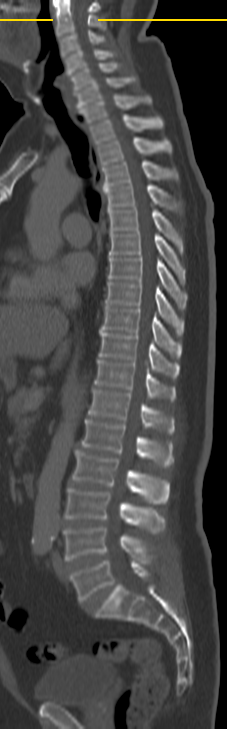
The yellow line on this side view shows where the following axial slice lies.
The slice is at C2.
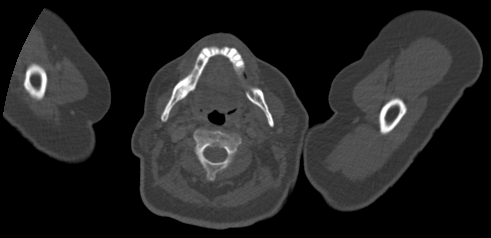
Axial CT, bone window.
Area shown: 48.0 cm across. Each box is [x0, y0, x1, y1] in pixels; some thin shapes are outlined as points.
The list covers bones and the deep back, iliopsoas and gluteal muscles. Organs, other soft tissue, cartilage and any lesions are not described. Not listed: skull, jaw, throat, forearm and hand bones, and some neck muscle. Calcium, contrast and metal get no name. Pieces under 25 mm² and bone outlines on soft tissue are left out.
[{"structure": "C2", "location": "[194, 129, 240, 180]"}, {"structure": "left humerus", "location": "[378, 97, 406, 135]"}, {"structure": "right humerus", "location": "[24, 63, 47, 100]"}]